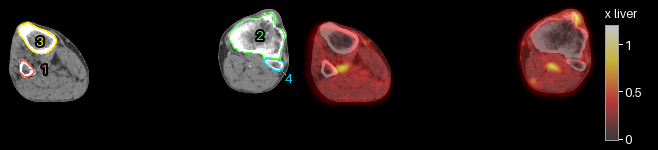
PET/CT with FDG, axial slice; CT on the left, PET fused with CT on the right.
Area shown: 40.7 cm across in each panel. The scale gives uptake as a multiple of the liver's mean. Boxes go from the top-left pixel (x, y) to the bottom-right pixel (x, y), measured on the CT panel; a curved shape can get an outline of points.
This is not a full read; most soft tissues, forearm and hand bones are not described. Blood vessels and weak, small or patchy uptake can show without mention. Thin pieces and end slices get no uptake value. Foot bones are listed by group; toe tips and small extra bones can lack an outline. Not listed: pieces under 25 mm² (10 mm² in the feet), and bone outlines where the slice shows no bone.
Knee region.
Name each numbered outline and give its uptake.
1: right fibula, mean uptake 0.2 times the liver's
2: left tibia, mean uptake 0.1 times the liver's away from the focus
3: right tibia, mean uptake 0.1 times the liver's
4: left fibula, mean uptake 0.1 times the liver's
A focus of increased uptake lies at the edge of the left tibia, at (273, 15) to (276, 19); peak uptake 0.9 times the liver's mean. A blood vessel, other physiologic uptake, inflammation or a lesion can look like this.